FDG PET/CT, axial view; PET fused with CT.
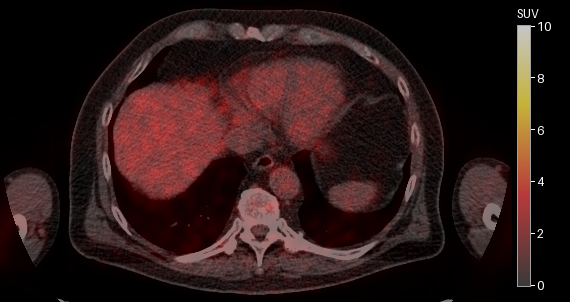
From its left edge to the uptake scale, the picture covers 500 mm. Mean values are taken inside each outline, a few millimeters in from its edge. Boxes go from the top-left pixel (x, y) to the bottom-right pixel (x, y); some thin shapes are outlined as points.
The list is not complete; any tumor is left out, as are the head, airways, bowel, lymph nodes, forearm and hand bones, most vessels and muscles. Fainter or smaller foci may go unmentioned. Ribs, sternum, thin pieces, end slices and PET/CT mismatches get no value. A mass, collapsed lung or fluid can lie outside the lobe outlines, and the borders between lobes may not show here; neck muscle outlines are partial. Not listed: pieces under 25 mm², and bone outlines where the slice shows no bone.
Level of the lung bases and upper abdomen.
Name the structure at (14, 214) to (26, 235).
Right humerus.
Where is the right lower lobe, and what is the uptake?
Outline (112, 119) (114, 167) (132, 191) (149, 200) (174, 199) (185, 193) (211, 163) (240, 159) (245, 173) (237, 183) (233, 205) (222, 229) (208, 246) (194, 252) (174, 252) (154, 244) (134, 229) (115, 192) (109, 152); SUVmean 0.7, well below the liver.
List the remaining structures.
Right ribs: (127, 62) to (146, 82) and (103, 105) to (111, 125) and (103, 154) to (111, 179) and (112, 206) to (131, 235) and outline (236, 219) (240, 229) (224, 250) (193, 261) (180, 261) (177, 258) (199, 253) (210, 247) (231, 229)
Left humerus: (483, 203) to (500, 228); SUVmean 0.5
Left ribs: (360, 48) to (377, 64) and (398, 79) to (408, 98) and (411, 123) to (417, 145) and (405, 176) to (414, 201) and outline (282, 219) (304, 240) (326, 250) (356, 250) (373, 244) (353, 258) (335, 258) (299, 249) (295, 239) (280, 229)
Right ventricle: (244, 57) to (333, 115); SUVmean 1.7, below the liver
Spleen: (329, 182) to (374, 209); SUVmean 1.2, below the liver
Right deep back muscles: (203, 248) to (254, 275); SUVmean 0.9
Left lower lobe: outline (303, 151) (308, 153) (314, 182) (323, 198) (337, 210) (354, 214) (374, 213) (394, 199) (405, 178) (408, 159) (407, 184) (396, 212) (387, 224) (368, 238) (348, 246) (323, 246) (311, 238) (298, 216) (304, 201) (304, 188) (294, 157); SUVmean 0.5, well below the liver
Sternum: (238, 27) to (268, 40)
Aorta: (269, 168) to (300, 198); SUVmean 1.6, below the liver
Myocardium: (281, 73) to (345, 145); SUVmean 1.8, below the liver
Right atrium: (226, 97) to (263, 133); SUVmean 1.7, below the liver
Vertebrae (parts of two levels): (238, 190) to (282, 238) and (241, 237) to (276, 264) and (284, 239) to (294, 250) and (228, 242) to (234, 253)
Left deep back muscles: (264, 248) to (322, 273); SUVmean 0.8
Right middle lobe: outline (164, 48) (168, 50) (156, 66) (153, 78) (145, 85) (127, 92) (131, 83)
Inferior vena cava: (223, 128) to (259, 153); SUVmean 1.3, below the liver
Liver: (114, 85) to (223, 196); SUVmean 2.4